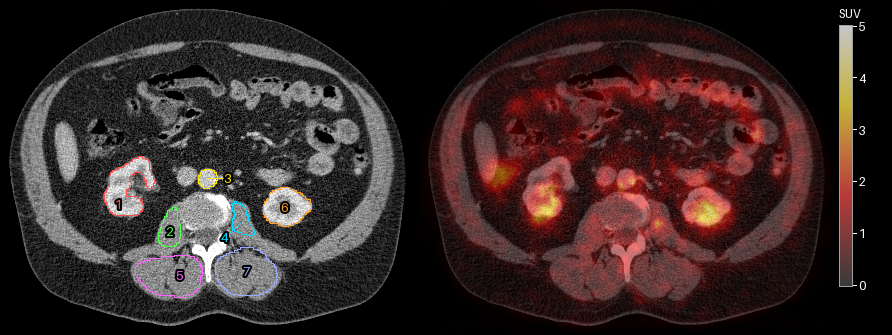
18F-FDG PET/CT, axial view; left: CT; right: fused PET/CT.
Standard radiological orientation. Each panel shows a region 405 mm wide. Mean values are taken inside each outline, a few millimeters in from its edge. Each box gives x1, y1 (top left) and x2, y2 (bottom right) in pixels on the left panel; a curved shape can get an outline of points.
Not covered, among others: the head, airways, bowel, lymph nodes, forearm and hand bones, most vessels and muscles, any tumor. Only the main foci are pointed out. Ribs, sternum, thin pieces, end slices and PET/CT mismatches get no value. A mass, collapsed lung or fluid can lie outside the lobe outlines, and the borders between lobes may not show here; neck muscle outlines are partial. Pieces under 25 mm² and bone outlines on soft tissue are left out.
The slice passes through the abdomen.
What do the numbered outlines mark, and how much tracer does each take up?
1: right kidney, SUVmean about 1.7
2: right psoas, SUVmean about 1.0
3: aorta, SUVmean about 1.8
4: left psoas, SUVmean about 1.7
5: right deep back muscles, SUVmean about 0.7
6: left kidney, SUVmean about 2.4
7: left deep back muscles, SUVmean about 0.6
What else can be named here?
Liver: x1=53 y1=121 x2=79 y2=183
Inferior vena cava: x1=177 y1=167 x2=196 y2=185; SUVmean about 1.4
Vertebrae (parts of two levels): x1=206 y1=193 x2=225 y2=202 and x1=218 y1=235 x2=225 y2=248 and outline 215,243 220,247 220,252 209,264 207,282 206,264 203,258 192,249 195,244 199,244 206,252